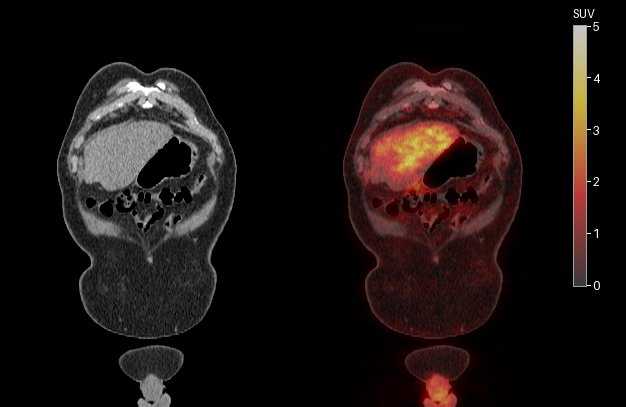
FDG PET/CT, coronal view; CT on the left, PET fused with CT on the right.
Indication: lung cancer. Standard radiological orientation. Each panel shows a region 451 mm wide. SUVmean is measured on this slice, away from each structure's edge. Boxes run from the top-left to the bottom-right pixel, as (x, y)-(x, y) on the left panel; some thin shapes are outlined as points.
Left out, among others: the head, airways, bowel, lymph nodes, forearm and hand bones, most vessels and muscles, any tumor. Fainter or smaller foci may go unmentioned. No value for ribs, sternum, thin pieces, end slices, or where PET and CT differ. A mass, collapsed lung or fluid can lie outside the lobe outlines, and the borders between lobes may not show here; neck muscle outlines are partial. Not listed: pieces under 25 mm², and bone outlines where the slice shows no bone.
The plane lies in the front part of the trunk.
The liver is at (84, 122)-(172, 190), SUVmean 2.2. The stomach is at (135, 137)-(196, 188), SUVmean 0.2. Sternum at (140, 84)-(153, 106).